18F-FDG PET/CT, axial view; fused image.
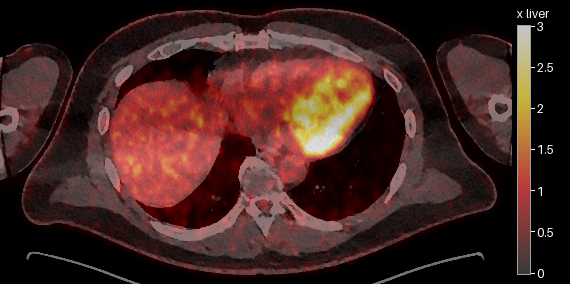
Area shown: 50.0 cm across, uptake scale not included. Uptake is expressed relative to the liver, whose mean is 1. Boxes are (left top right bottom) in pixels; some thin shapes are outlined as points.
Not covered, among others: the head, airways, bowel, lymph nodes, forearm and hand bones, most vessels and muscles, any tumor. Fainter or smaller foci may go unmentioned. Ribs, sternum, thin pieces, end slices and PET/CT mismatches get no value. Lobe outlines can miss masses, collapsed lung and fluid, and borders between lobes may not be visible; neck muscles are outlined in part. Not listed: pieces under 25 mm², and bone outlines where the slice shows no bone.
Level of the lung bases and upper abdomen.
| Structure | Location | Uptake |
|---|---|---|
| liver | (109 81 231 207) | here 1.0 times the whole liver's mean |
| left lower lobe | (292 133 403 219) | mean uptake 0.2 times the liver's |
| right lower lobe | outline 233,136 248,138 255,153 245,158 238,170 237,198 225,215 208,226 184,227 156,219 144,209 169,210 186,201 207,180 222,147 | mean uptake 0.4 times the liver's |
| right middle lobe | outline 193,48 212,53 198,74 178,69 172,74 133,84 118,97 121,84 144,65 | mean uptake 0.1 times the liver's |
| left upper lobe | (362 84 406 141) | mean uptake 0.1 times the liver's |
| myocardium | outline 345,66 359,69 370,80 373,96 365,115 347,141 330,155 320,158 300,155 292,148 292,143 319,146 340,133 365,96 365,85 356,76 338,76 326,82 299,109 287,130 281,121 284,108 304,83 | mean uptake 1.7 times the liver's |
| left atrium | (278 134 291 144) | - |
| right atrium | (234 94 274 130) | mean uptake 1.0 times the liver's |
| left ventricle | (286 77 364 145) | mean uptake 2.2 times the liver's |
| right ventricle | (249 56 348 116) | mean uptake 0.9 times the liver's |
| aorta | (279 154 304 183) | mean uptake 0.8 times the liver's |
| inferior vena cava | (239 125 251 132) | - |
| left deep back muscles | (271 220 319 250) | mean uptake 0.3 times the liver's |
| right deep back muscles | (212 220 260 252) | mean uptake 0.3 times the liver's |
| left humerus | (490 95 511 121) | mean uptake 0.2 times the liver's |
| right humerus | (0 107 17 132) | mean uptake 0.3 times the liver's |
| sternum | (235 32 269 49) | - |
| vertebrae (parts of two levels) | (239 161 295 227) and (256 219 269 236) | - |
| right ribs | (147 42 171 59) and (115 66 133 85) and (98 108 108 135) and (106 159 119 190) and outline 242,193 246,197 245,205 235,220 220,232 202,238 180,239 160,232 152,224 160,223 186,231 205,228 231,211 | - |
| left ribs | outline 311,39 328,40 344,46 362,61 334,55 331,51 315,45 and (385 69 400 91) and (405 109 414 138) and (385 163 405 202) and outline 284,193 307,214 326,222 336,222 340,228 321,229 299,221 283,204 281,198 | - |